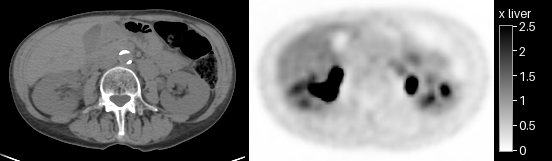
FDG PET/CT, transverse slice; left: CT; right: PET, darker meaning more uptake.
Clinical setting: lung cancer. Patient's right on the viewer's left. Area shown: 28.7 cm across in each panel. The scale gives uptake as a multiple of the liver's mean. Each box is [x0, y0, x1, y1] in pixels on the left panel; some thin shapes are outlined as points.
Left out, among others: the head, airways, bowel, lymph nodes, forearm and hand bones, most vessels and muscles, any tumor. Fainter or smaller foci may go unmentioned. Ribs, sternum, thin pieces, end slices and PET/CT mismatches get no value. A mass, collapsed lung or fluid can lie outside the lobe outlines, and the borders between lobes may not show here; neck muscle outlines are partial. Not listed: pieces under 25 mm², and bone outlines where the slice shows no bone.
Abdominal level.
Gallbladder [82, 25, 102, 52]: mean uptake 0.4 times the liver's. Left kidney, [160, 72, 208, 116], mean uptake 1.4 times the liver's. The right kidney is at [32, 71, 76, 112], mean uptake 1.5 times the liver's. The liver is at [25, 24, 90, 84], here 1.1 times the whole liver's mean. The pancreas is at [102, 44, 112, 52]. Stomach outline 141,22 148,24 158,35 162,43 161,49 150,41 144,45 146,52 127,34 116,29 125,27 135,31 141,27: mean uptake 0.5 times the liver's. Aorta: [118, 51, 131, 62]. Inferior vena cava at [102, 60, 113, 66]. The left deep back muscles are at [126, 113, 169, 143], mean uptake 0.4 times the liver's. Right deep back muscles [72, 114, 117, 141]: mean uptake 0.5 times the liver's. Left psoas at [145, 76, 157, 102]. The right psoas is at [84, 75, 95, 102]. Vertebra outline 116,67 133,72 139,84 140,97 155,108 153,110 145,107 141,113 126,109 121,135 118,134 115,112 107,111 104,106 95,107 102,96 100,82 103,75: mean uptake 0.6 times the liver's.
Increased uptake in or close to the left kidney lies at [156, 76, 168, 94], [178, 96, 184, 101] and [192, 85, 200, 95]; brightest of these: peak above 2.5 times the liver's mean, the top of the scale. On PET there is increased uptake at [46, 85, 52, 91] and [58, 66, 94, 101], in or next to the right kidney (highest among them: peak above 2.5 times the liver's mean, the top of the scale).